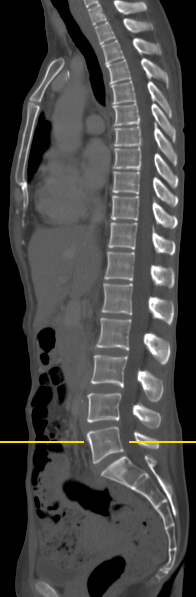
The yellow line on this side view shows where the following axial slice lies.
The line crosses the L5 vertebral body.
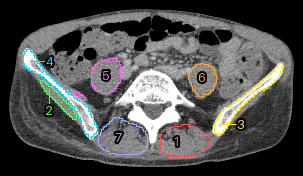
Transverse CT slice, soft-tissue window.
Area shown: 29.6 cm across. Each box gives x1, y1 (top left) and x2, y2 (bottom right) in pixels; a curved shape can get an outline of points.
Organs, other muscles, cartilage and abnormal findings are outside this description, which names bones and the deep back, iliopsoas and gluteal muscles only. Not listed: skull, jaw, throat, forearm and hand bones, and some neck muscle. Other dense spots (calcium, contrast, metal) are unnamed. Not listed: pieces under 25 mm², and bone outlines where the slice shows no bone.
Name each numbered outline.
1: left deep back muscles
2: right gluteus medius
3: left ilium
4: right ilium
5: right psoas and iliacus
6: left psoas
7: right deep back muscles
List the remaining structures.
L5 vertebra: outline 148,71 167,75 179,93 193,103 193,106 177,103 173,107 176,120 161,123 153,142 144,124 132,119 134,106 139,107 149,120 156,120 172,105 171,101 115,103 141,72